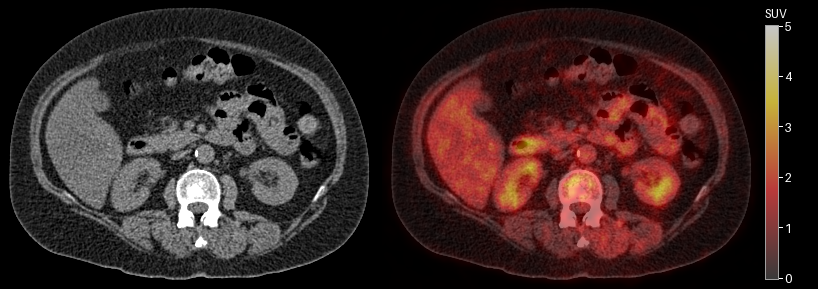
FDG PET/CT, transverse slice; left: CT; right: fused PET/CT.
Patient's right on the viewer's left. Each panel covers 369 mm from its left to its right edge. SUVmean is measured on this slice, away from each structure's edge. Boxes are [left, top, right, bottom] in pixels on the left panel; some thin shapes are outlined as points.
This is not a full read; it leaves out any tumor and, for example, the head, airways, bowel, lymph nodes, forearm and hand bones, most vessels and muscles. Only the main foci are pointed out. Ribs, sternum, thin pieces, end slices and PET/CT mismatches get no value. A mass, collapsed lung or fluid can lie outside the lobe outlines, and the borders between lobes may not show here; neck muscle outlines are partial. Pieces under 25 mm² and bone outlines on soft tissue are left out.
The slice passes through the abdomen.
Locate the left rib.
At [315, 186, 323, 199].
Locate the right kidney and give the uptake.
At [112, 158, 160, 211]; mean SUV 2.4.
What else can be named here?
Left psoas muscle: [221, 175, 235, 207]; mean SUV 0.7
Right psoas muscle: [164, 180, 174, 207]
IVC: [173, 152, 183, 157]
Left kidney: [249, 157, 297, 203]; mean SUV 2.2
Aorta: [195, 144, 214, 162]; mean SUV 1.8
Pancreas: [160, 123, 194, 150]; mean SUV 1.4
Liver: [46, 78, 122, 208]; mean SUV 1.8
Gallbladder: [95, 94, 109, 110]
Left paraspinal muscles: [209, 221, 275, 256]; mean SUV 1.3
Right paraspinal muscles: [126, 220, 192, 254]; mean SUV 0.8
Vertebrae (parts of two levels): [176, 169, 220, 227] and [184, 218, 191, 225] and [204, 218, 211, 225] and [196, 238, 202, 245]; mean SUV 2.2